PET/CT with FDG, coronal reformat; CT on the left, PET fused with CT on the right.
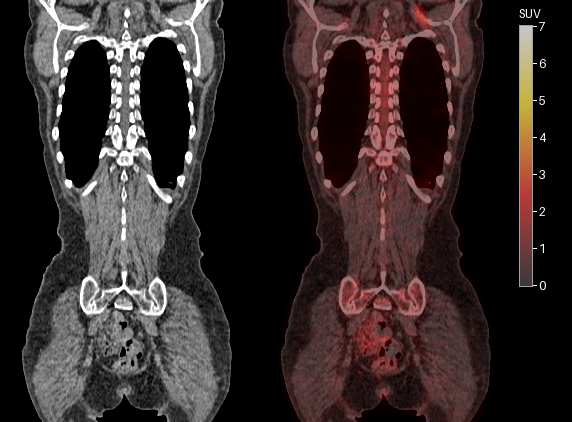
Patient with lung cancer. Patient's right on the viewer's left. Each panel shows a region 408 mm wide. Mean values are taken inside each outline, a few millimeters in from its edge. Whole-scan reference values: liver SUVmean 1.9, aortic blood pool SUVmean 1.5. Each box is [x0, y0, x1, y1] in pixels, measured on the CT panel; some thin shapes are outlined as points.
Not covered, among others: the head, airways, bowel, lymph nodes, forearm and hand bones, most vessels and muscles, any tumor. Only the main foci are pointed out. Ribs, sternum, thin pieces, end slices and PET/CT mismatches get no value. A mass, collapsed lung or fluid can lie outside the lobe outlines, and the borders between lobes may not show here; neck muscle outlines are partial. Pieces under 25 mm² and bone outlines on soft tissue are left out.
The plane lies in the back part of the trunk.
The lower lobe of the left lung is at [140, 41, 189, 183], mean SUV 0.3, well below the liver. Lower lobe of the right lung [59, 58, 110, 185]: mean SUV 0.3, well below the liver. Upper lobe of the left lung at [154, 38, 172, 44]. Upper lobe of the right lung [71, 41, 104, 63]: mean SUV 0.4, well below the liver. Left paraspinal muscles [127, 171, 163, 286] and [128, 6, 146, 38]: mean SUV 0.6. Right paraspinal muscles, [84, 161, 120, 288] and [105, 9, 122, 40], mean SUV 0.6. Left gluteus maximus [160, 289, 213, 417]: mean SUV 0.5. Right gluteus maximus, [35, 287, 85, 417], mean SUV 0.5. Left iliac bone [148, 278, 165, 314]: mean SUV 1.2. The right iliac bone is at [79, 276, 97, 314], mean SUV 1.3. Sacrum outline 124,278 124,286 129,291 144,289 145,299 152,302 152,314 141,312 139,302 124,288 115,293 102,310 92,312 94,308 92,302 100,297 103,289 114,289 115,287 117,289 121,286 and [114, 298, 131, 308]: mean SUV 1.3. Left scapula, outline 196,0 208,0 192,23 193,31 197,36 199,54 197,76 193,70 196,67 197,56 194,36 190,26 186,23 171,25 167,20 171,19 174,23 187,21 193,14, mean SUV 0.7. Right scapula, outline 39,0 54,0 53,8 60,23 67,26 88,24 88,27 84,29 60,30 55,43 56,70 53,65 53,45 57,33 57,23, mean SUV 0.8. Vertebrae (parts of 15 levels) [124, 9, 128, 16] and [124, 23, 126, 27] and [122, 30, 129, 38] and [109, 38, 143, 52] and [115, 51, 122, 61] and [130, 51, 135, 61] and [117, 68, 120, 76] and [130, 69, 133, 76] and [115, 83, 120, 93] and [129, 83, 134, 95] and [116, 98, 120, 108] and [129, 98, 133, 108] and [115, 113, 118, 123] and [129, 113, 133, 123] and [111, 126, 121, 149] and [127, 126, 138, 149] and [107, 148, 116, 155] and [116, 148, 140, 164] and [109, 165, 113, 170] and [134, 165, 138, 172] and [121, 171, 126, 181] and [121, 188, 126, 200] and [121, 208, 124, 222] and [121, 229, 124, 239]: mean SUV 1.3. The right ribs are at outline 79,36 85,36 86,38 99,38 100,36 101,38 103,36 107,39 107,46 105,44 102,44 97,38 88,38 87,40 81,40 80,42 73,42 and [65, 51, 72, 59] and [106, 51, 113, 57] and [110, 64, 116, 72] and [61, 68, 66, 78] and [111, 79, 115, 89] and [59, 84, 64, 97] and [111, 94, 115, 102] and [56, 105, 61, 115] and [109, 109, 115, 117] and [106, 126, 112, 134] and [53, 128, 57, 140] and [99, 148, 106, 157] and [57, 152, 62, 162] and [65, 180, 70, 187] and [83, 182, 95, 194]. The left ribs are at [158, 30, 175, 37] and [144, 36, 156, 44] and [177, 45, 184, 52] and [137, 53, 143, 59] and [183, 62, 189, 72] and [134, 66, 139, 74] and [134, 79, 138, 89] and [186, 79, 191, 93] and [134, 94, 138, 104] and [188, 101, 192, 115] and [135, 111, 140, 119] and [189, 126, 195, 138] and [137, 128, 144, 136] and [141, 148, 149, 158] and [185, 152, 191, 162] and [177, 174, 183, 185] and outline 147,174 152,176 152,179 160,192 163,195 168,195 170,197 170,202 166,202 159,196 155,189 152,187.
A focus of increased uptake lies in the lower neck or upper chest, left of the midline, at [159, 11, 164, 20]; SUV up to 3.4 here.